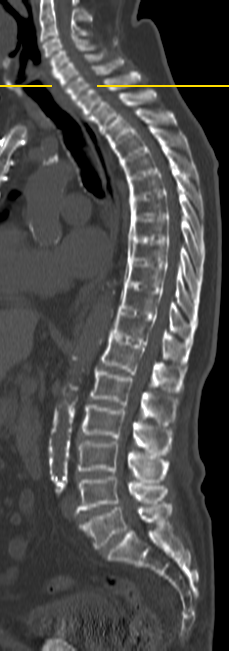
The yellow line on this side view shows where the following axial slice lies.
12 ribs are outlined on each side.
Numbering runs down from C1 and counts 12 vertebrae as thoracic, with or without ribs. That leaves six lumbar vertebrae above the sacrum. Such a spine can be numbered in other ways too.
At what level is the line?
The line crosses the C7 vertebral body.
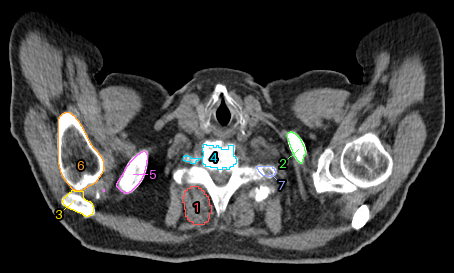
Transverse CT slice, soft-tissue window.
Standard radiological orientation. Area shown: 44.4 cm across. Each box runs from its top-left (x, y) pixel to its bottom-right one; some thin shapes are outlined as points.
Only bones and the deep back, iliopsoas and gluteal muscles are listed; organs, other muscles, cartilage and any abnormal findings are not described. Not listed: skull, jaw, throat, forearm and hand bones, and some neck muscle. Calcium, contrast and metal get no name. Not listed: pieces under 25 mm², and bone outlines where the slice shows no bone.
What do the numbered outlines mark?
1: right deep back muscles
2: left clavicle
3: right scapula
4: C7 vertebra
5: right clavicle
6: right humerus
7: left 1st rib
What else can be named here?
Part of C6: (205, 142) to (219, 144)
Part of T1: outline (191, 168) (204, 170) (219, 188) (224, 187) (240, 168) (255, 168) (261, 178) (240, 183) (225, 202) (222, 214) (217, 215) (204, 184) (177, 181) (180, 170)
Part of T2: (251, 188) to (261, 200)
Left 2nd rib: (259, 186) to (270, 197)
Right 1st rib: (174, 171) to (181, 180)
Left humerus: (340, 132) to (392, 187)
Left scapula: (313, 150) to (357, 192) and (352, 205) to (369, 228)
Left deep back muscles: (227, 193) to (255, 229)